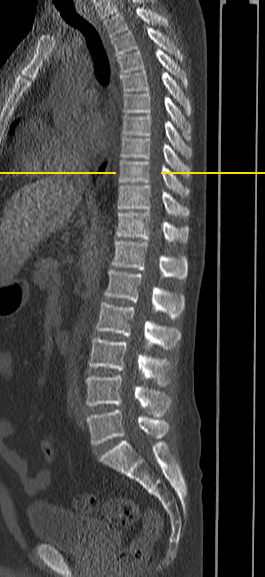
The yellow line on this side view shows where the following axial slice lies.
Level: T9.
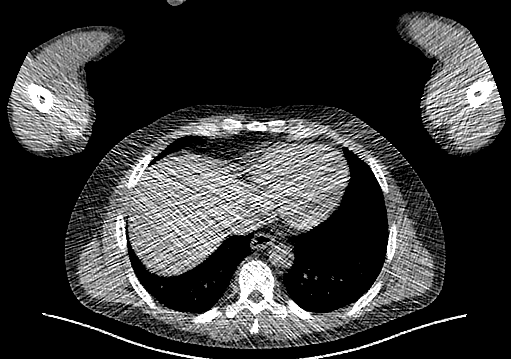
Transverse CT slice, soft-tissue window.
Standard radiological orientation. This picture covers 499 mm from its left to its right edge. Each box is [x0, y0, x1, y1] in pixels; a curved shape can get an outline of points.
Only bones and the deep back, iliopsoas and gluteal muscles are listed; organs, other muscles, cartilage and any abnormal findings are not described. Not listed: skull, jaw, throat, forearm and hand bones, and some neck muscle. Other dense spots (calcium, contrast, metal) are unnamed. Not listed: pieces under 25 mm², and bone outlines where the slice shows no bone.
The part of T8 is at [251, 323, 256, 331]. T9 vertebra: [227, 261, 286, 315]. The left 6th rib is at [368, 158, 386, 186]. Left 7th rib: [388, 226, 395, 257]. The left 8th rib is at [350, 283, 381, 314]. Left 9th rib at [287, 302, 310, 319]. The right 6th rib is at [130, 155, 150, 183]. Right 7th rib: [116, 215, 125, 245]. The right 8th rib is at [128, 275, 153, 305]. Right 9th rib: [194, 309, 219, 322]. Sternum at [247, 122, 265, 130]. Left humerus: [467, 79, 493, 107]. Right humerus: [28, 83, 52, 112]. Left deep back muscles at [260, 312, 309, 335]. The right deep back muscles are at [210, 312, 250, 335].